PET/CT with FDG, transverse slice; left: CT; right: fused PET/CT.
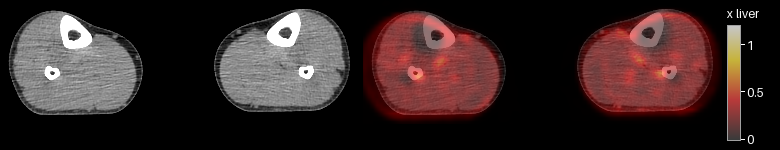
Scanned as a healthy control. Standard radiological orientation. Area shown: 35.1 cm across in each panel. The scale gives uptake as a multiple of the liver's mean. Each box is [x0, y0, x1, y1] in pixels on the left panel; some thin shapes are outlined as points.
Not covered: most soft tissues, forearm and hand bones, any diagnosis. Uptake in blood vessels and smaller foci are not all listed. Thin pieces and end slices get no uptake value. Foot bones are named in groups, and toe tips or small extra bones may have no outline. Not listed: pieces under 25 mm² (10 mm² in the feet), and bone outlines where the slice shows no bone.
Lower legs.
On this slice:
- Left fibula: [299, 65, 313, 78]
- Right fibula: [45, 66, 59, 79]
- Left tibia: [267, 12, 300, 47]; mean uptake 0.1 times the liver's
- Right tibia: [60, 15, 91, 49]; mean uptake 0.2 times the liver's